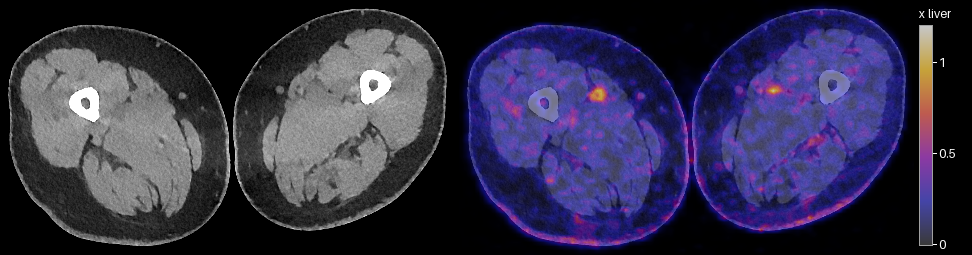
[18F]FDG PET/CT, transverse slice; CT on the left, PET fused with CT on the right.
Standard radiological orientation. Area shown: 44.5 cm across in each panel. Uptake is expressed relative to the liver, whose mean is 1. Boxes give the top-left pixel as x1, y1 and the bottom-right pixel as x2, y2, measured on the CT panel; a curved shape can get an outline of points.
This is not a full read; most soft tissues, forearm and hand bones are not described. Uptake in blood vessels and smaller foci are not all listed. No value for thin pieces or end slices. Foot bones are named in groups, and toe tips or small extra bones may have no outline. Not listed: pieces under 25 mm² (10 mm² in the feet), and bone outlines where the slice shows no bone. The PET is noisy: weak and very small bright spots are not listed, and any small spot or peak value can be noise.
The slice passes through the thighs.
Anatomy and uptake:
Left femur: x1=359 y1=69 x2=390 y2=103; mean uptake 0.1 times the liver's
Right femur: x1=69 y1=87 x2=99 y2=121; mean uptake 0.2 times the liver's